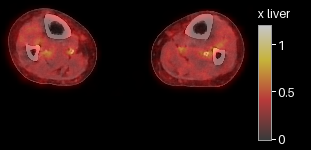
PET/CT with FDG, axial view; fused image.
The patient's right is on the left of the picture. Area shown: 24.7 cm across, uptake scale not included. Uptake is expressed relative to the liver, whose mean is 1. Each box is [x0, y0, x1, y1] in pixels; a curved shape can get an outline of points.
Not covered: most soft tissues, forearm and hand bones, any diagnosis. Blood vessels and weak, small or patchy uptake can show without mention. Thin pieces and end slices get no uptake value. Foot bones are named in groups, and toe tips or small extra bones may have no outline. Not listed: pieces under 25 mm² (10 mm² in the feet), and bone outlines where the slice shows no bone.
The slice passes through the lower legs.
Anatomy and uptake:
Left fibula: [213, 48, 225, 64]
Right fibula: [26, 44, 39, 59]
Left tibia: [186, 13, 212, 38]; mean uptake 0.1 times the liver's
Right tibia: [44, 13, 71, 39]; mean uptake 0.1 times the liver's